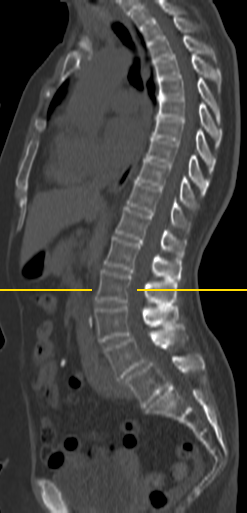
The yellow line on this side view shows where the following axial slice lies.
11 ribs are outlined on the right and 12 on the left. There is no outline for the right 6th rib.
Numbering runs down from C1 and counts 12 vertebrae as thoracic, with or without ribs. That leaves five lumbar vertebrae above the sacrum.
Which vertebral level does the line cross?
Level: L2.
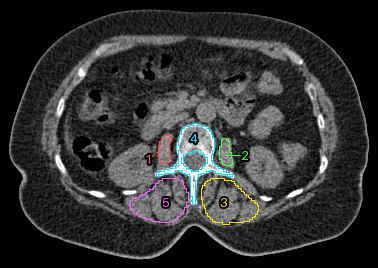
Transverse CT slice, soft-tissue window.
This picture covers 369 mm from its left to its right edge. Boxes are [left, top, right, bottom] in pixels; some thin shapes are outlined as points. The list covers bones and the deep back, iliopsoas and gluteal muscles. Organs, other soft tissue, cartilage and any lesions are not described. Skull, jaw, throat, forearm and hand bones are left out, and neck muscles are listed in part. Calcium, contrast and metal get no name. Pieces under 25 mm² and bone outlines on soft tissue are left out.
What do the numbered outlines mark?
1: right psoas muscle
2: left psoas muscle
3: left paraspinal muscles
4: L2
5: right paraspinal muscles
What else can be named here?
Left rib 8: [309, 85, 312, 97]
Left rib 9: [318, 114, 323, 127]
Left rib 10: [321, 157, 326, 171]
Left rib 11: [289, 189, 301, 196]
Right rib 8: [78, 69, 83, 79]
Right rib 9: [58, 98, 63, 114]
Right rib 10: [56, 155, 64, 171]
Right rib 11: [88, 191, 103, 196]
Right rib 12: [124, 191, 135, 193]